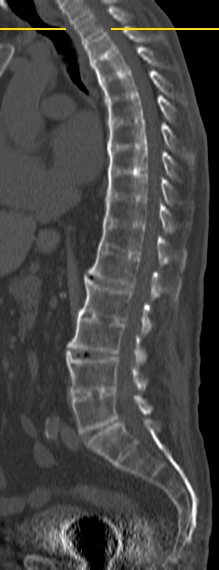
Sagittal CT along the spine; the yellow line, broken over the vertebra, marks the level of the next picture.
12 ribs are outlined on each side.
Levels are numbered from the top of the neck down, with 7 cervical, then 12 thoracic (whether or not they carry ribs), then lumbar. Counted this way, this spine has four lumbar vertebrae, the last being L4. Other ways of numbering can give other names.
The line crosses the T2 vertebral body.
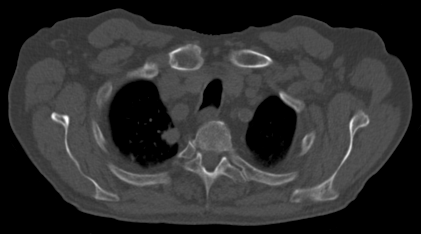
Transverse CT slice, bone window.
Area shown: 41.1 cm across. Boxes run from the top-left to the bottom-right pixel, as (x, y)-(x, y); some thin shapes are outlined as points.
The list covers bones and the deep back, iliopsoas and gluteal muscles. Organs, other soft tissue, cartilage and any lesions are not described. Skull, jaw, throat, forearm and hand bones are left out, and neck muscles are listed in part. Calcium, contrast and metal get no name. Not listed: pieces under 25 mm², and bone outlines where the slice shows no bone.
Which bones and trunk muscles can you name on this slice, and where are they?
T2 vertebra at (193, 120)-(231, 152). Part of T3 at outline (198, 153) (208, 173) (212, 173) (222, 157) (226, 157) (229, 164) (240, 171) (244, 181) (235, 181) (221, 173) (212, 180) (207, 192) (202, 177) (181, 165) (194, 159). Left 1st rib at (279, 91)-(303, 112). The left 2nd rib is at (299, 133)-(314, 155). Left 3rd rib: outline (232, 150) (264, 173) (295, 173) (295, 176) (280, 184) (247, 178) (242, 169) (231, 161). Right 1st rib: (128, 63)-(157, 78). The right 2nd rib is at (96, 83)-(110, 105). Right 3rd rib at (93, 122)-(106, 152) and (178, 142)-(193, 158). Right 4th rib: (108, 165)-(168, 185). The left clavicle is at (230, 49)-(272, 67). Right clavicle at (167, 45)-(202, 70). Left scapula at outline (358, 110) (367, 114) (369, 122) (355, 132) (350, 153) (335, 176) (333, 185) (337, 195) (326, 200) (309, 197) (293, 200) (294, 189) (322, 182) (339, 165) (349, 144) (349, 121). Right scapula: outline (53, 112) (69, 117) (67, 145) (80, 170) (103, 189) (116, 194) (116, 199) (94, 196) (94, 185) (80, 173) (66, 151) (64, 128) (51, 119). The left deep back muscles are at (212, 177)-(244, 202). Right deep back muscles at (168, 173)-(201, 202).